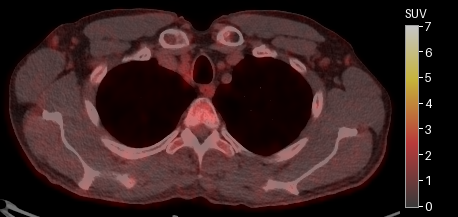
FDG PET/CT, axial slice; PET fused with CT.
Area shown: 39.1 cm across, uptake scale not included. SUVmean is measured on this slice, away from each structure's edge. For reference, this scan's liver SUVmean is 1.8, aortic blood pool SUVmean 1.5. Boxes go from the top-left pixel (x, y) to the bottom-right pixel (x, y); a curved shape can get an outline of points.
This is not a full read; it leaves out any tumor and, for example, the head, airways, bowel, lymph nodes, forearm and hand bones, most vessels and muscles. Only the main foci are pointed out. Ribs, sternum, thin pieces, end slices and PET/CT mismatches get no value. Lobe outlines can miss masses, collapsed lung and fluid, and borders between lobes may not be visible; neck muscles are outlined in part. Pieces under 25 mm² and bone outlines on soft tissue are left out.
Chest.
| Structure | Location | Uptake |
|---|---|---|
| left upper lobe | (213, 56) to (312, 155) | SUVmean about 0.3, well below the liver |
| right upper lobe | (96, 59) to (195, 147) | SUVmean about 0.3, well below the liver |
| left deep back muscles | (204, 151) to (235, 178) | SUVmean about 0.8 |
| right deep back muscles | (162, 148) to (194, 176) | SUVmean about 0.8 |
| left clavicle | (219, 27) to (243, 46) | SUVmean about 0.9 |
| right clavicle | (158, 30) to (187, 48) | SUVmean about 0.9 |
| left scapula | outline (342, 127) (352, 128) (356, 133) (339, 140) (333, 155) (298, 182) (297, 193) (284, 188) (265, 187) (269, 179) (292, 181) (322, 161) (332, 152) (338, 130) | - |
| right scapula | outline (44, 111) (60, 113) (65, 139) (88, 165) (124, 173) (132, 180) (130, 185) (111, 175) (98, 175) (87, 188) (81, 187) (82, 165) (63, 142) (59, 125) (44, 118) | - |
| vertebrae (parts of two levels) | (185, 98) to (218, 126) and (166, 129) to (233, 157) | SUVmean about 2.0 |
| right ribs | (122, 49) to (149, 63) and (90, 67) to (105, 85) and (86, 103) to (98, 125) and outline (178, 128) (181, 128) (180, 132) (164, 148) (135, 158) (112, 150) (104, 141) (129, 148) (144, 148) (161, 141) | - |
| left ribs | (253, 46) to (275, 57) and (291, 60) to (305, 74) and (311, 94) to (321, 117) and (220, 126) to (259, 156) and outline (303, 140) (301, 147) (291, 156) (280, 161) (269, 162) (265, 159) (271, 158) (275, 153) | - |